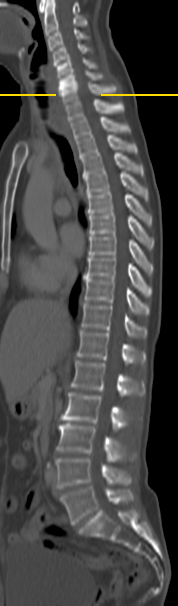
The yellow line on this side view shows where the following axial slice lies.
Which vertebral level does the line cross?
The line runs through the body of C7.
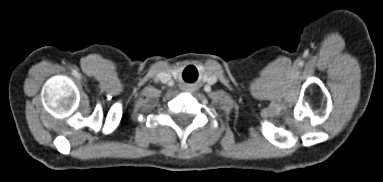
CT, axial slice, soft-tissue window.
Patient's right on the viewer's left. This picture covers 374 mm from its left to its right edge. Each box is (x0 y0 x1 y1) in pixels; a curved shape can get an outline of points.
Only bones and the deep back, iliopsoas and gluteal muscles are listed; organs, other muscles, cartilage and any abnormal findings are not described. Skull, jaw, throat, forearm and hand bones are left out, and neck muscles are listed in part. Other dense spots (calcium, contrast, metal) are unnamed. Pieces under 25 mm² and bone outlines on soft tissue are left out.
Labeled structures:
C7: outline 180,94 190,94 203,105 199,112 206,119 202,126 186,134 185,144 181,144 177,131 170,124 161,123 161,120 173,120 181,130 185,130 200,115 180,110 175,112 167,106 167,102 and (206 108 216 116)
Part of T1: (146 114 171 126)
Left clavicle: (263 123 296 147)
Right clavicle: (101 105 120 133)
Left humerus: (295 76 331 126)
Right humerus: (41 75 79 120)
Left scapula: (300 125 326 145)
Right scapula: (65 104 102 131) and (54 135 69 153)
Left paraspinal muscles: (187 130 213 150)
Right paraspinal muscles: (151 128 176 149)